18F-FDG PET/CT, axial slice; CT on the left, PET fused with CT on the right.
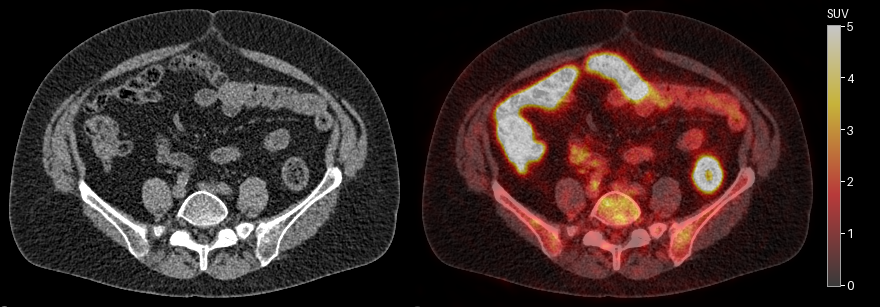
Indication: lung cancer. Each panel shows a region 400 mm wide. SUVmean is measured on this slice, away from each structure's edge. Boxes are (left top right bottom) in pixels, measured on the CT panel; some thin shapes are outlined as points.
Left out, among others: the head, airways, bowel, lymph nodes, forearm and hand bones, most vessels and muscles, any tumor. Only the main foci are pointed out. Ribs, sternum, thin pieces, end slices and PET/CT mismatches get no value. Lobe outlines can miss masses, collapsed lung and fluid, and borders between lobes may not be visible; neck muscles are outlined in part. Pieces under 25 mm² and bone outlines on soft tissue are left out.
Level of the iliac crests.
Anatomy and uptake:
- Left iliac artery: (218 181 232 194)
- Right iliac artery: (176 171 189 185)
- Left common iliac vein: (198 181 218 194)
- Right common iliac vein: (173 184 186 197)
- Left deep back muscles: (211 251 254 277); SUVmean about 0.7
- Right deep back muscles: (150 245 197 276); SUVmean about 0.7
- Left gluteus medius: (281 192 337 250); SUVmean about 0.6
- Right gluteus medius: outline 82,204 87,204 103,215 120,232 123,244 116,244 94,227 82,213; SUVmean about 0.5
- Left psoas: (236 178 266 213); SUVmean about 0.8
- Right psoas: (142 180 170 213); SUVmean about 1.0
- Left ilium: outline 328,166 340,169 338,185 316,200 284,231 277,254 266,265 261,265 256,256 259,224 281,217 298,206 318,187; SUVmean about 2.0
- Right ilium: outline 81,178 114,211 131,223 143,226 147,253 141,257 131,253 124,235 100,211 82,199 78,182; SUVmean about 1.9
- Sacrum: (224 223 254 239) and (153 226 164 236)
- Vertebra: (178 191 227 225) and outline 184,235 187,235 187,239 195,245 209,248 204,270 201,268 201,255 197,250 186,245 173,244 and (211 237 232 248); SUVmean about 2.8
There is increased uptake outside the named organs at (83 68 163 171) and (280 157 308 191) (brightest of these: peak over SUV 5, where the scale ends). Uptake is also increased at (175 54 235 99) (peak over SUV 5, where the scale ends).